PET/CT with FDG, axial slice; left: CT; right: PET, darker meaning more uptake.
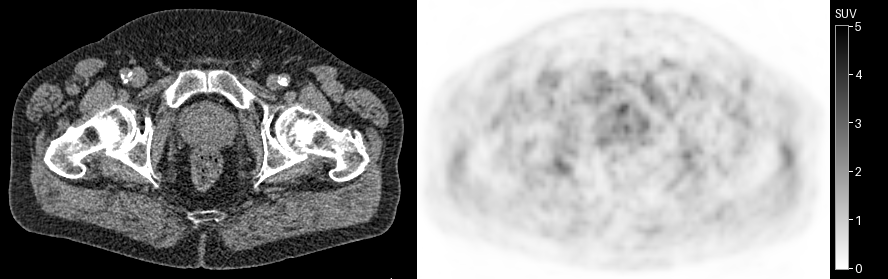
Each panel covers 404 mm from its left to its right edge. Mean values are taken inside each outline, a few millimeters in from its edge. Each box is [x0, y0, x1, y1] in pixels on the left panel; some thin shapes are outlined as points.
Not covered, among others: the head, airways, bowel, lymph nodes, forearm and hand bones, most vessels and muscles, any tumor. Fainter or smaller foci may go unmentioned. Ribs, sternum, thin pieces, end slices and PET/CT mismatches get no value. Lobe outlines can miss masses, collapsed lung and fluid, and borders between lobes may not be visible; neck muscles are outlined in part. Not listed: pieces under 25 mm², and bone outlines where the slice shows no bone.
The slice passes through the pelvis.
[{"structure": "left femoral artery", "location": "[279, 75, 289, 85]"}, {"structure": "right femoral artery", "location": "[120, 69, 130, 80]"}, {"structure": "left femoral vein", "location": "[266, 75, 278, 89]"}, {"structure": "right femoral vein", "location": "[131, 69, 145, 86]"}, {"structure": "left gluteus maximus", "location": "[225, 178, 378, 248]", "uptake": "SUVmean 0.8"}, {"structure": "right gluteus maximus", "location": "[37, 178, 179, 245]", "uptake": "SUVmean 0.8"}, {"structure": "left iliopsoas", "location": "[300, 86, 333, 120]", "uptake": "SUVmean 1.1"}, {"structure": "right iliopsoas", "location": "[82, 81, 115, 108]", "uptake": "SUVmean 1.2"}, {"structure": "left hip bone around the acetabulum", "location": "outline 262,104 270,107 270,134 274,138 278,136 286,146 306,157 256,185 256,176 263,163 260,126 265,110", "uptake": "SUVmean 1.4"}, {"structure": "left pubic bone", "location": "[208, 70, 253, 108]", "uptake": "SUVmean 1.7"}, {"structure": "right hip bone around the acetabulum", "location": "[108, 116, 156, 183]", "uptake": "SUVmean 1.5"}, {"structure": "right pubic bone", "location": "[165, 70, 205, 106]", "uptake": "SUVmean 1.8"}, {"structure": "coccyx or lowest sacrum", "location": "[191, 210, 222, 222]"}, {"structure": "left femur", "location": "[275, 105, 368, 181]", "uptake": "SUVmean 0.7"}, {"structure": "right femur", "location": "[44, 103, 137, 178]", "uptake": "SUVmean 0.8"}]